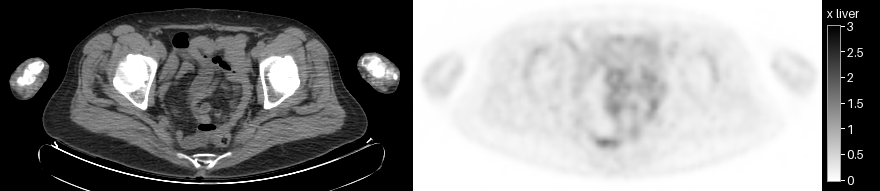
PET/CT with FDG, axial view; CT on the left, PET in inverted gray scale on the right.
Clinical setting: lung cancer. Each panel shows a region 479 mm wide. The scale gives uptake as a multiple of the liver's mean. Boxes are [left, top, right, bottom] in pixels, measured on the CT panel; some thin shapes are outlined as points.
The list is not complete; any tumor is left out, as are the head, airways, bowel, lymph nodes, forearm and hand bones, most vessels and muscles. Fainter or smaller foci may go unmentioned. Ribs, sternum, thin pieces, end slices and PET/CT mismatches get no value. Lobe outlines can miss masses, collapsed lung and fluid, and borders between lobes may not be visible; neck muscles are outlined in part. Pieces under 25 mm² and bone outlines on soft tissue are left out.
The slice passes through the pelvis.
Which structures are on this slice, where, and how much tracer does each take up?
The left external iliac or femoral artery is at [258, 41, 264, 47]. Right external iliac or femoral artery: [153, 40, 159, 46]. The left external iliac or femoral vein is at [251, 46, 260, 58]. The right external iliac or femoral vein is at [157, 44, 166, 58]. The left gluteus maximus is at outline 332,103 342,114 341,122 335,129 275,144 251,158 237,157 240,149 268,124 281,119 310,117 321,113, about 0.2 x liver. Right gluteus maximus outline 80,101 140,123 164,142 178,161 163,158 118,137 81,126 73,117 75,106: about 0.3 x liver. Left gluteus medius [298, 60, 331, 114]: about 0.3 x liver. The right gluteus medius is at [79, 54, 102, 104], about 0.3 x liver. Left gluteus minimus at outline 310,56 314,58 312,85 299,103 286,106 287,101 306,79 310,68. Right gluteus minimus at outline 102,54 105,56 106,75 124,100 112,98 99,84 98,72. Left iliopsoas muscle, [262, 33, 298, 55], about 0.3 x liver. Right iliopsoas muscle [119, 32, 154, 56]: about 0.3 x liver. Left iliac bone and acetabulum [260, 56, 299, 108]: about 0.3 x liver. The right iliac bone and acetabulum are at [117, 54, 156, 108], about 0.4 x liver. The sacrum is at [178, 153, 230, 166]. Right femur at [115, 65, 138, 84].